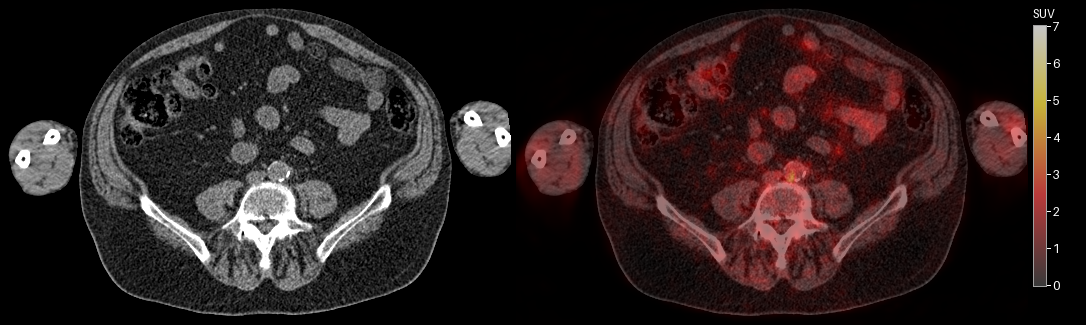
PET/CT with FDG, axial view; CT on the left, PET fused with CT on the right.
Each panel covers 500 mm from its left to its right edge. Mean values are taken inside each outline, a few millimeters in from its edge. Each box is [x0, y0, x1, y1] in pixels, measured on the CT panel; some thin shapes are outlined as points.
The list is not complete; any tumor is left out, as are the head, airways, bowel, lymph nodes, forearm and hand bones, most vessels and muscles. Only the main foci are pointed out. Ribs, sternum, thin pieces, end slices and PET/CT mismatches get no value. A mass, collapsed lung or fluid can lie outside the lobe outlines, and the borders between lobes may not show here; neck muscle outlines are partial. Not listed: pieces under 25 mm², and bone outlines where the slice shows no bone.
Lower abdomen, at the iliac crests.
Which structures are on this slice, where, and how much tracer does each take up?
Outlined structures:
- Aorta: [268, 161, 288, 178]; SUVmean 2.5
- Inferior vena cava: [249, 172, 263, 181]
- Left deep back muscles: [272, 246, 316, 288]; SUVmean 0.8
- Right deep back muscles: [214, 239, 260, 288]; SUVmean 1.1
- Left gluteus medius: [337, 213, 385, 251]; SUVmean 0.8
- Right gluteus medius: outline 146,219 159,222 176,233 187,244 190,254 181,254 158,238 147,228 144,223; SUVmean 0.9
- Left psoas: [300, 181, 333, 215]; SUVmean 1.0
- Right psoas: [198, 181, 237, 218]; SUVmean 1.0
- Left ilium: outline 385,184 390,185 390,203 346,232 321,261 317,249 324,238 364,209; SUVmean 0.8
- Right ilium: outline 143,193 163,215 202,239 210,253 208,263 203,263 176,232 144,212 140,206; SUVmean 0.9
- Vertebra: outline 266,182 287,187 293,196 294,215 311,226 305,231 277,235 268,250 270,263 264,268 260,265 263,253 251,238 244,237 243,227 253,225 265,236 280,221 270,217 248,218 243,223 237,221 233,228 224,228 223,225 235,217 248,190; SUVmean 1.5